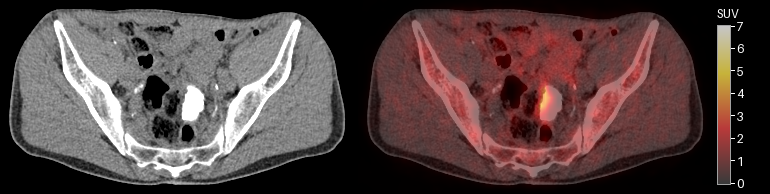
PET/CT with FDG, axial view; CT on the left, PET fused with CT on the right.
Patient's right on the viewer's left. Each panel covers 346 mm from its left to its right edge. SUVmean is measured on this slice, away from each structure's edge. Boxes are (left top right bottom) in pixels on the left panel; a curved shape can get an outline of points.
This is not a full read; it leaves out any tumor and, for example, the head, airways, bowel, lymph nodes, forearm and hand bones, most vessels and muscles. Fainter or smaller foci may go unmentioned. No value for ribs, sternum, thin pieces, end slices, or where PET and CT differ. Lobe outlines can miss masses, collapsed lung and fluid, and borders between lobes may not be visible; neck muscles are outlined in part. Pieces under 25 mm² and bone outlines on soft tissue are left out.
Pelvis.
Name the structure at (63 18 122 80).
Right iliopsoas, SUVmean about 0.8.
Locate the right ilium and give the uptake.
Outline 56,21 61,22 82,63 109,85 118,104 122,145 114,145 91,114 85,99 63,72 62,52 54,29; SUVmean about 1.7.
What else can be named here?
Left gluteus medius: (259 41 329 126); SUVmean about 0.8
Sacrum: (125 129 222 175); SUVmean about 1.4
Left iliac artery: (217 69 229 75)
Left ilium: outline 294,21 299,21 299,28 286,80 266,99 255,120 233,148 225,151 225,124 231,102 245,85 256,81 271,68; SUVmean about 1.7
Left gluteus maximus: outline 319,113 327,116 329,126 326,134 318,140 267,152 238,168 220,171 223,159 260,133 283,129; SUVmean about 0.7
Right iliac vein: (120 67 135 86)
Right gluteus maximus: outline 28,113 99,139 126,156 135,171 123,174 96,161 37,143 26,129; SUVmean about 0.7
Right gluteus medius: outline 33,36 41,42 42,68 50,83 63,98 95,122 93,128 58,118 40,117 26,108 22,56 26,42; SUVmean about 0.8
Right gluteus minimus: outline 45,29 52,30 59,68 81,96 82,104 71,100 46,68 42,38; SUVmean about 1.0
Right iliac artery: (125 56 136 72) and (113 38 122 48)
Left gluteus minimus: outline 302,30 313,38 303,72 286,92 271,100 293,68 294,44; SUVmean about 0.8
Left iliopsoas: (230 21 289 83); SUVmean about 0.8
Left iliac vein: (219 75 233 91)